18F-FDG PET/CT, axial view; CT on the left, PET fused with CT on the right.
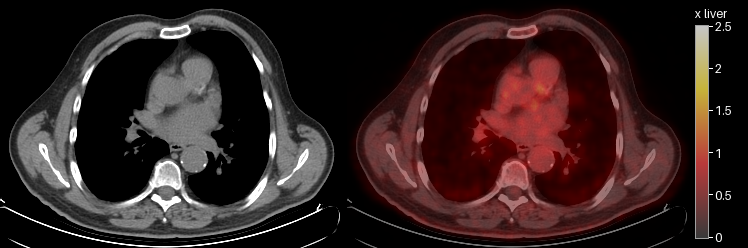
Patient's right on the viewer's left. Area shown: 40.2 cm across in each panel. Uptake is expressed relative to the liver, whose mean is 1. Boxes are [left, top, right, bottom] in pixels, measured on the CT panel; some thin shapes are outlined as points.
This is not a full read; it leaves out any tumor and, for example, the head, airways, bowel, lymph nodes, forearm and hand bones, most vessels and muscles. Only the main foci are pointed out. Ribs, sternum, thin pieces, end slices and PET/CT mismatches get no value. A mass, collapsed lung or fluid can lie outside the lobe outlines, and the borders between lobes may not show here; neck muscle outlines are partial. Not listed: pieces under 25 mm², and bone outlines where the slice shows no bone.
The slice passes through the chest.
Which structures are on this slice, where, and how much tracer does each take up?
[{"structure": "left lower lobe", "location": "[189, 137, 268, 204]", "uptake": "mean uptake 0.4 times the liver's"}, {"structure": "right lower lobe", "location": "[75, 137, 168, 200]", "uptake": "mean uptake 0.4 times the liver's"}, {"structure": "right middle lobe", "location": "[89, 96, 143, 140]", "uptake": "mean uptake 0.3 times the liver's"}, {"structure": "left upper lobe", "location": "[188, 31, 268, 143]", "uptake": "mean uptake 0.3 times the liver's"}, {"structure": "right upper lobe", "location": "outline 141,40 174,40 175,44 152,69 146,79 143,95 106,100 96,109 88,124 91,141 75,145 80,108 92,74 107,56 121,46", "uptake": "mean uptake 0.2 times the liver's"}, {"structure": "left atrium", "location": "[167, 108, 211, 139]", "uptake": "mean uptake 0.7 times the liver's"}, {"structure": "aorta", "location": "[180, 146, 207, 173] and [161, 77, 186, 104] and [155, 78, 162, 91]", "uptake": "mean uptake 0.7 times the liver's"}, {"structure": "junction of the right ventricular outflow tract and the main pulmonary artery", "location": "[182, 58, 208, 91]"}, {"structure": "left deep back muscles", "location": "[169, 204, 206, 222]", "uptake": "mean uptake 0.4 times the liver's"}, {"structure": "right deep back muscles", "location": "[128, 202, 160, 220]", "uptake": "mean uptake 0.4 times the liver's"}, {"structure": "left scapula", "location": "[277, 150, 307, 184]"}, {"structure": "right scapula", "location": "[39, 144, 69, 186]"}, {"structure": "sternum", "location": "[160, 25, 190, 38]"}, {"structure": "vertebra", "location": "[153, 161, 180, 189] and [151, 196, 180, 209]", "uptake": "mean uptake 0.6 times the liver's"}, {"structure": "right ribs", "location": "[82, 66, 92, 85] and [74, 97, 79, 113] and [70, 128, 76, 143] and [71, 163, 81, 188] and [127, 183, 153, 203]"}, {"structure": "left ribs", "location": "[253, 55, 262, 72] and [264, 92, 271, 110] and [269, 133, 275, 157] and [243, 179, 266, 207] and [182, 190, 193, 202]"}]